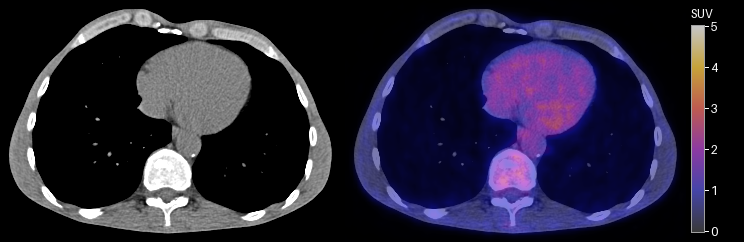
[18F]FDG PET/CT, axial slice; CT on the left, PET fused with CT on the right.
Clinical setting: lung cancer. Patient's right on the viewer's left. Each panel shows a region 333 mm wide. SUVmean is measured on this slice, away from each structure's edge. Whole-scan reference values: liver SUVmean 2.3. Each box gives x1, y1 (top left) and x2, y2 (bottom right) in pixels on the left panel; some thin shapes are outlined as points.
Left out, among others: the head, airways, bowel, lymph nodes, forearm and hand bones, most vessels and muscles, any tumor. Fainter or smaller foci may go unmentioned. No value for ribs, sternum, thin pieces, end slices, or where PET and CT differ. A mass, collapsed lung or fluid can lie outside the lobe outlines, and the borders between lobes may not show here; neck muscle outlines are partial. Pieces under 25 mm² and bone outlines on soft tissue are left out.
Chest.
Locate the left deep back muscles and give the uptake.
At x1=173 y1=207 x2=230 y2=229; SUVmean about 0.7.
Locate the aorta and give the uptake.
At x1=176 y1=133 x2=201 y2=157; SUVmean about 1.6, below the liver.
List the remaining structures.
Right ventricle: x1=151 y1=42 x2=235 y2=98; SUVmean about 1.8, below the liver
Left lower lobe: x1=193 y1=85 x2=309 y2=211; SUVmean about 0.5, well below the liver
Left ventricle: x1=185 y1=62 x2=247 y2=123; SUVmean about 1.9, below the liver
Left ribs: x1=265 y1=48 x2=275 y2=57 and x1=296 y1=84 x2=307 y2=106 and x1=310 y1=127 x2=315 y2=144 and x1=305 y1=159 x2=312 y2=178 and x1=283 y1=190 x2=298 y2=207 and x1=243 y1=210 x2=264 y2=220
Right lower lobe: x1=33 y1=87 x2=170 y2=207; SUVmean about 0.4, well below the liver
Right middle lobe: x1=46 y1=25 x2=184 y2=94; SUVmean about 0.3, well below the liver
Right atrium: x1=136 y1=71 x2=172 y2=112; SUVmean about 1.8, below the liver
Left upper lobe: outline 226,41 242,42 275,59 293,84 282,84 270,94 259,90 253,95 256,86 253,67 238,52 226,46; SUVmean about 0.3, well below the liver
Right ribs: x1=39 y1=78 x2=48 y2=95 and x1=28 y1=113 x2=35 y2=129 and x1=28 y1=148 x2=33 y2=169 and x1=42 y1=185 x2=61 y2=206 and x1=79 y1=208 x2=99 y2=217
Vertebra: x1=143 y1=150 x2=190 y2=189 and outline 148,198 159,199 163,204 185,198 187,201 185,204 173,208 169,213 169,224 165,224 165,213 162,208 146,203; SUVmean about 1.8
Myocardium: outline 236,55 249,62 255,76 249,106 232,126 218,132 194,129 177,110 180,95 214,62; SUVmean about 1.8, below the liver
Right deep back muscles: x1=111 y1=205 x2=162 y2=227; SUVmean about 0.8
Inferior vena cava: x1=139 y1=101 x2=165 y2=118